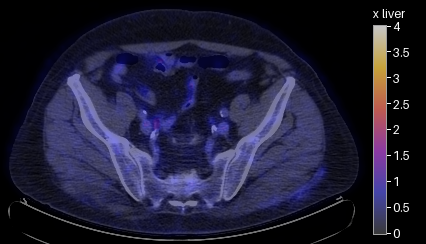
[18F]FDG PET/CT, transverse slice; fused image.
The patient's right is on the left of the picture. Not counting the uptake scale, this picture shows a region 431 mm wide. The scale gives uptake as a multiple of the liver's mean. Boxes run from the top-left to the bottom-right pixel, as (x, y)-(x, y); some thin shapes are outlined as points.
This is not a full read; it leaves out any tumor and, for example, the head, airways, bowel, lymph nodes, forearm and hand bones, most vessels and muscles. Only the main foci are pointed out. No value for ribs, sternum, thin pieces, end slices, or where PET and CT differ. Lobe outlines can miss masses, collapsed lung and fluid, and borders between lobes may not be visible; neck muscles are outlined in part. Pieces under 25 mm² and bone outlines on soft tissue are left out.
The slice passes through the pelvis.
[{"structure": "left iliac artery", "location": "(220, 109)-(227, 116)"}, {"structure": "right iliac artery", "location": "(138, 111)-(145, 119)"}, {"structure": "left iliac vein", "location": "(218, 122)-(228, 134)"}, {"structure": "right iliac vein", "location": "(140, 120)-(151, 133)"}, {"structure": "right deep back muscles", "location": "(159, 205)-(176, 212)"}, {"structure": "left gluteus maximus", "location": "(225, 157)-(315, 215)", "uptake": "mean uptake 0.3 times the liver's"}, {"structure": "right gluteus maximus", "location": "outline (49, 151) (73, 160) (97, 175) (125, 196) (139, 212) (122, 216) (68, 190) (48, 161)", "uptake": "mean uptake 0.3 times the liver's"}, {"structure": "left gluteus medius", "location": "outline (305, 100) (312, 104) (319, 118) (321, 137) (318, 147) (258, 173) (254, 172) (254, 167) (264, 154) (294, 130) (297, 113)", "uptake": "mean uptake 0.3 times the liver's"}, {"structure": "right gluteus medius", "location": "outline (56, 97) (62, 101) (65, 120) (73, 132) (110, 163) (110, 171) (102, 171) (80, 158) (61, 153) (48, 145) (45, 135) (47, 110)", "uptake": "mean uptake 0.4 times the liver's"}, {"structure": "left gluteus minimus", "location": "outline (293, 90) (298, 91) (304, 101) (291, 128) (273, 143) (261, 148) (262, 143) (282, 121)", "uptake": "mean uptake 0.3 times the liver's"}, {"structure": "right gluteus minimus", "location": "outline (65, 91) (71, 94) (80, 119) (104, 146) (104, 151) (97, 149) (74, 128) (63, 105)", "uptake": "mean uptake 0.4 times the liver's"}, {"structure": "left iliopsoas", "location": "(228, 80)-(283, 136)", "uptake": "mean uptake 0.3 times the liver's"}, {"structure": "right iliopsoas", "location": "(86, 85)-(135, 134)", "uptake": "mean uptake 0.3 times the liver's"}, {"structure": "left ilium", "location": "outline (288, 77) (293, 78) (294, 85) (277, 128) (257, 147) (239, 189) (226, 200) (222, 190) (225, 171) (233, 158) (233, 150) (241, 139) (263, 121)", "uptake": "mean uptake 0.5 times the liver's"}, {"structure": "right ilium", "location": "outline (75, 74) (78, 75) (81, 87) (102, 124) (128, 142) (129, 154) (139, 170) (139, 200) (133, 198) (122, 184) (105, 143) (84, 124) (78, 101) (67, 83) (68, 78)", "uptake": "mean uptake 0.6 times the liver's"}, {"structure": "sacrum", "location": "(130, 148)-(232, 209)", "uptake": "mean uptake 0.5 times the liver's"}]